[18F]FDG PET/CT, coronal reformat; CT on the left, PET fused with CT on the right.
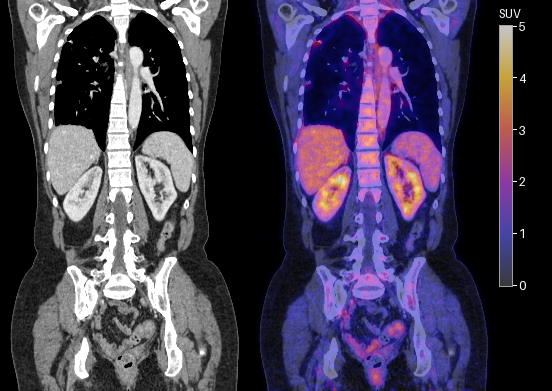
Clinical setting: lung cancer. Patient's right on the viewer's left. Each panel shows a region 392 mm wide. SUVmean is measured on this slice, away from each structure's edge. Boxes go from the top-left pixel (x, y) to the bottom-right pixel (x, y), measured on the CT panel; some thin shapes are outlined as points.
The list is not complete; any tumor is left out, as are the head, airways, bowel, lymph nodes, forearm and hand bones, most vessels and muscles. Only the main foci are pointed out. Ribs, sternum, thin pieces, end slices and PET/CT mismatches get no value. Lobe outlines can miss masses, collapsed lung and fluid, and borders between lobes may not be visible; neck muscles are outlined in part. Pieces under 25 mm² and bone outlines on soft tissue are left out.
The plane lies in the back part of the trunk.
[{"structure": "right adrenal gland", "location": "(95, 157) to (98, 163)"}, {"structure": "left kidney", "location": "(135, 155) to (176, 220)", "uptake": "SUVmean 3.1, similar to the liver"}, {"structure": "right kidney", "location": "(63, 166) to (101, 221)", "uptake": "SUVmean 3.2, above the liver"}, {"structure": "liver", "location": "(47, 124) to (100, 195)", "uptake": "SUVmean 2.7"}, {"structure": "left lower lobe", "location": "(133, 82) to (192, 150)", "uptake": "SUVmean 0.7, well below the liver"}, {"structure": "right lower lobe", "location": "(55, 71) to (112, 149)", "uptake": "SUVmean 0.7, well below the liver"}, {"structure": "left upper lobe", "location": "(129, 13) to (186, 85)", "uptake": "SUVmean 0.6, well below the liver"}, {"structure": "right upper lobe", "location": "(57, 19) to (115, 82)", "uptake": "SUVmean 0.7, well below the liver"}, {"structure": "spleen", "location": "(142, 131) to (192, 191)", "uptake": "SUVmean 2.2, below the liver"}, {"structure": "aorta", "location": "(128, 74) to (141, 129) and (129, 46) to (142, 69)", "uptake": "SUVmean 2.1, below the liver"}, {"structure": "pulmonary artery", "location": "(139, 67) to (154, 88)"}, {"structure": "left gluteus maximus", "location": "(197, 300) to (219, 390)", "uptake": "SUVmean 0.7"}, {"structure": "right gluteus maximus", "location": "(34, 297) to (58, 390)", "uptake": "SUVmean 0.7"}, {"structure": "left gluteus medius", "location": "(169, 265) to (204, 337)", "uptake": "SUVmean 0.8"}, {"structure": "right gluteus medius", "location": "(55, 272) to (73, 324)", "uptake": "SUVmean 0.7"}, {"structure": "left psoas", "location": "(133, 185) to (148, 238)", "uptake": "SUVmean 0.8"}, {"structure": "right psoas", "location": "(94, 180) to (106, 227)", "uptake": "SUVmean 0.7"}, {"structure": "left ilium and ischium", "location": "(153, 256) to (181, 376)", "uptake": "SUVmean 1.2"}, {"structure": "right ilium", "location": "(67, 265) to (89, 319)", "uptake": "SUVmean 1.3"}, {"structure": "right hip bone", "location": "(74, 337) to (87, 378)", "uptake": "SUVmean 0.7"}, {"structure": "sacrum", "location": "outline (130, 262) (134, 264) (135, 269) (143, 270) (144, 279) (139, 281) (130, 277) (129, 281) (134, 285) (132, 287) (123, 284) (105, 287) (107, 279) (94, 282) (92, 287) (96, 293) (96, 298) (90, 311) (88, 309) (85, 286) (88, 280) (93, 281) (93, 277) (90, 274) (91, 270) (101, 271) (104, 269) (104, 264) (108, 263) (110, 264) (108, 269) (110, 273) (125, 273) (126, 275) (126, 265) and (104, 290) to (134, 298) and (147, 280) to (152, 303)", "uptake": "SUVmean 1.5"}, {"structure": "left clavicle", "location": "(161, 0) to (180, 8)"}, {"structure": "right clavicle", "location": "(55, 3) to (76, 15)"}, {"structure": "left humerus", "location": "(189, 0) to (207, 15)", "uptake": "SUVmean 0.5"}, {"structure": "right humerus", "location": "(29, 3) to (47, 22)", "uptake": "SUVmean 0.3"}, {"structure": "left scapula", "location": "(172, 4) to (199, 34)", "uptake": "SUVmean 0.9"}, {"structure": "right scapula", "location": "(37, 13) to (64, 47) and (35, 76) to (37, 89)", "uptake": "SUVmean 0.9"}, {"structure": "vertebrae (parts of 15 levels)", "location": "(111, 0) to (126, 2) and (111, 3) to (129, 15) and (114, 15) to (127, 27) and (118, 28) to (124, 38) and (115, 79) to (122, 88) and (111, 91) to (124, 102) and (109, 104) to (125, 116) and (108, 119) to (127, 131) and (107, 134) to (129, 148) and (107, 151) to (129, 165) and (108, 168) to (132, 185) and (109, 188) to (131, 203) and (127, 211) to (132, 221) and (106, 213) to (113, 222) and (95, 228) to (115, 248) and (124, 230) to (138, 248) and (125, 247) to (132, 252) and (94, 247) to (113, 262) and (124, 252) to (143, 262)", "uptake": "SUVmean 2.6"}, {"structure": "right ribs", "location": "(102, 6) to (108, 10) and (82, 11) to (93, 19) and (65, 28) to (70, 33) and (57, 39) to (61, 45) and (54, 54) to (58, 60) and (52, 69) to (54, 77) and (50, 86) to (54, 94) and (49, 103) to (53, 109) and (48, 119) to (51, 127) and (44, 143) to (46, 152) and (46, 172) to (48, 180) and (53, 198) to (56, 205)"}, {"structure": "left ribs", "location": "(131, 4) to (137, 7) and (146, 9) to (156, 15) and (168, 28) to (173, 31) and (177, 41) to (182, 47) and (182, 58) to (186, 63) and (186, 73) to (189, 80) and (188, 91) to (192, 97) and (189, 108) to (193, 115) and (190, 126) to (193, 134) and (193, 148) to (195, 156) and (192, 174) to (195, 180) and (184, 200) to (188, 208)"}]
On PET there is increased uptake at (155, 205) to (158, 210), (160, 173) to (166, 181) and (166, 186) to (168, 193), in or next to the left kidney (brightest of these: peak SUV 4.9 in this picture). On PET there is increased uptake at (71, 201) to (75, 204) and (82, 175) to (95, 184), in or next to the right kidney (brightest of these: peak SUV 4.8 in this picture).